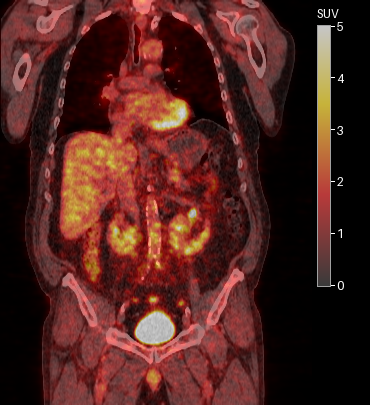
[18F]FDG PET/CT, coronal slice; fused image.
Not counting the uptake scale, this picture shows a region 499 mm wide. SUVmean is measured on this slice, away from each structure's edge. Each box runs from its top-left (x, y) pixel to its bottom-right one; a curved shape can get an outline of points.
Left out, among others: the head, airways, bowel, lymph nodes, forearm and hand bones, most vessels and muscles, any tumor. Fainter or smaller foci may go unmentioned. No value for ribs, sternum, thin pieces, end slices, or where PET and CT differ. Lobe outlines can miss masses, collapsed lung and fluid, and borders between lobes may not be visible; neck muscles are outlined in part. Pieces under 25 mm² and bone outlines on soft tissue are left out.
The plane lies in the middle of the trunk.
Bladder (134, 313) to (174, 344): peak above the display maximum of SUV 5. Left kidney, (183, 219) to (209, 252) and (178, 216) to (187, 226), mean SUV 3.4, above the liver. Right kidney, (107, 221) to (119, 243), mean SUV 2.4, similar to the liver. The liver is at (59, 131) to (135, 239), mean SUV 2.5. Lower lobe of the left lung at (216, 120) to (227, 128) and (190, 120) to (194, 123). Lower lobe of the right lung (57, 114) to (107, 138): mean SUV 0.3, well below the liver. Middle lobe of the right lung, (61, 90) to (107, 121), mean SUV 0.5, well below the liver. The upper lobe of the left lung is at (158, 17) to (226, 123), mean SUV 0.5, well below the liver. The upper lobe of the right lung is at (65, 15) to (126, 95), mean SUV 0.5, well below the liver. Pancreas (167, 167) to (189, 188): mean SUV 1.8, below the liver. The stomach with its contents is at (152, 129) to (206, 170), mean SUV 1.0, below the liver. The heart muscle is at outline (164, 96) (174, 96) (181, 99) (187, 109) (187, 115) (184, 123) (176, 128) (153, 130) (148, 126) (166, 126) (174, 122) (178, 117) (177, 107) (171, 102) (161, 100), mean SUV 3.9, above the liver. Left atrium, (122, 92) to (159, 123), mean SUV 2.2, similar to the liver. Right atrium (112, 112) to (129, 126): mean SUV 1.6, below the liver. Left ventricle, (149, 101) to (177, 125), mean SUV 2.9, above the liver. Aorta (146, 195) to (160, 252) and (141, 41) to (161, 57): mean SUV 2.3, similar to the liver. Left iliac artery: (185, 307) to (189, 316). Left common iliac artery at (155, 255) to (159, 265). Right iliac artery at (120, 302) to (126, 312). Right common iliac artery at (148, 257) to (151, 261). Left external iliac or femoral vein: (182, 315) to (189, 325). The right external iliac vein is at (117, 313) to (123, 323). IVC (117, 165) to (138, 224) and (112, 124) to (130, 147): mean SUV 1.9, below the liver. Portal or splenic vein: (167, 176) to (171, 185) and (94, 184) to (103, 188). Pulmonary artery, (119, 66) to (156, 87), mean SUV 1.5, below the liver. Left gluteus medius (232, 289) to (250, 329): mean SUV 1.0. Right gluteus medius (53, 300) to (67, 333): mean SUV 0.9. Left gluteus minimus, (223, 289) to (238, 335), mean SUV 1.0. The right gluteus minimus is at (66, 291) to (81, 325), mean SUV 0.9. Left iliopsoas muscle, (190, 272) to (229, 321) and (207, 341) to (226, 366), mean SUV 0.8. The right iliopsoas muscle is at (80, 285) to (114, 329) and (82, 347) to (97, 366), mean SUV 1.0. The left pelvic bone is at outline (190, 324) (199, 324) (201, 326) (203, 331) (199, 342) (171, 351) (157, 363) (155, 361) (155, 347) (161, 347) (168, 343) (180, 332) (189, 328), mean SUV 1.3. The left iliac bone is at outline (235, 268) (241, 272) (241, 280) (236, 280) (231, 285) (225, 305) (220, 311) (217, 321) (215, 323) (207, 323) (210, 309) (216, 298) (224, 290) (230, 274), mean SUV 1.4. Right pelvic bone outline (108, 328) (115, 328) (118, 332) (131, 337) (143, 347) (150, 347) (152, 349) (152, 361) (149, 363) (138, 353) (108, 342) (106, 336): mean SUV 1.4. Right iliac bone outline (68, 272) (75, 279) (76, 284) (92, 307) (95, 315) (95, 325) (89, 325) (85, 315) (80, 310) (75, 292) (69, 286) (63, 286) (63, 277): mean SUV 1.3. Left humerus, (235, 13) to (264, 78), mean SUV 0.7. Right humerus (13, 54) to (29, 91): mean SUV 0.8. Left scapula (216, 9) to (238, 35) and (242, 0) to (257, 10): mean SUV 1.0. The right scapula is at (37, 6) to (69, 33) and (32, 0) to (47, 5), mean SUV 1.0. Vertebrae (parts of two levels): (133, 0) to (152, 6) and (136, 9) to (148, 12). Right ribs at (94, 11) to (109, 20) and (82, 26) to (88, 33) and (69, 47) to (75, 53) and (63, 62) to (69, 70) and (60, 79) to (64, 89) and (58, 97) to (62, 108) and (54, 118) to (58, 128) and (49, 144) to (52, 153) and (45, 169) to (48, 177) and (45, 191) to (47, 198). Left ribs at (172, 13) to (185, 21) and (194, 24) to (201, 33) and (207, 43) to (213, 50) and (214, 58) to (218, 66) and (218, 73) to (222, 81) and (221, 92) to (226, 100) and (226, 112) to (231, 123) and (232, 133) to (237, 143) and (238, 159) to (241, 168) and (241, 184) to (245, 188).
On PET there is increased uptake at (176, 225) to (181, 230), (185, 247) to (189, 252) and (189, 210) to (195, 216), in or next to the left kidney (highest among them: peak above the display maximum of SUV 5). On PET there is increased uptake at (114, 229) to (117, 235), in or next to the right kidney (peak above the display maximum of SUV 5).
Further areas of uptake in the abdomen or pelvis: (125, 234) to (131, 239); SUV up to 4.6 here.